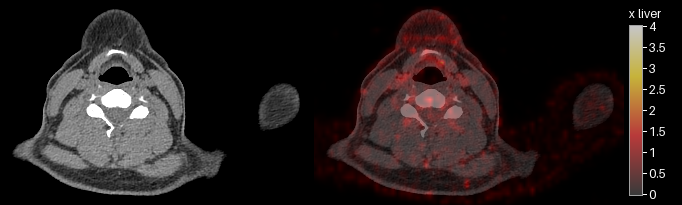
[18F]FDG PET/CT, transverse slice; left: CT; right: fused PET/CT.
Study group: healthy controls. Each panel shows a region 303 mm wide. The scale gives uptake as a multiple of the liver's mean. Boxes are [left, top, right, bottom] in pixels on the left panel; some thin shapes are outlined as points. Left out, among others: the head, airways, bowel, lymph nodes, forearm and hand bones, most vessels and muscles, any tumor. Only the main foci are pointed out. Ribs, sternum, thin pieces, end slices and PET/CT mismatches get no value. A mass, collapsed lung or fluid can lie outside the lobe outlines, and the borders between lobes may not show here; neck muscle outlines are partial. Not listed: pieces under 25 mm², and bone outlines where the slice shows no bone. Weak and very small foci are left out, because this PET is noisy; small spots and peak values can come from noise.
The slice passes through the middle of the neck.
[{"structure": "cervical vertebrae (parts of two levels)", "location": "[102, 89, 130, 107] and [88, 104, 102, 113] and [132, 106, 147, 114] and [88, 109, 104, 117] and [138, 112, 147, 117]", "uptake": "mean uptake 0.6 times the liver's"}]